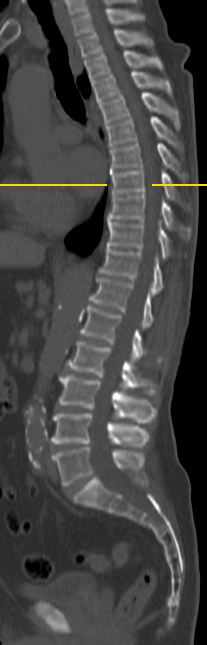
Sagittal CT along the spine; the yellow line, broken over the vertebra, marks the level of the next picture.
The line runs through the body of T8.
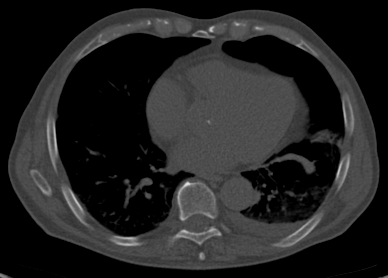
CT, axial slice, bone window.
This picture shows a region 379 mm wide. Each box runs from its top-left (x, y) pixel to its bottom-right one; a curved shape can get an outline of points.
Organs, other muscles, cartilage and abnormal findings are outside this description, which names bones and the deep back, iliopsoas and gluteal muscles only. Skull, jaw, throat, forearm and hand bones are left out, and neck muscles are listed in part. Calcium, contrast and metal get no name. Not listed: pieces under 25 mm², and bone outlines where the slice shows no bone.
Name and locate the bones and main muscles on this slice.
[{"structure": "part of T7", "location": "(199, 253) to (204, 259)"}, {"structure": "T8 vertebra", "location": "(178, 182) to (215, 221) and (165, 228) to (221, 245)"}, {"structure": "left 5th rib", "location": "(296, 40) to (317, 56)"}, {"structure": "left 6th rib", "location": "(342, 96) to (352, 135)"}, {"structure": "left 7th rib", "location": "(335, 154) to (349, 192)"}, {"structure": "left 8th rib", "location": "outline (315, 216) (320, 216) (320, 218) (314, 227) (294, 244) (273, 245) (297, 231)"}, {"structure": "right 5th rib", "location": "(76, 34) to (106, 59)"}, {"structure": "right 6th rib", "location": "(47, 119) to (57, 173)"}, {"structure": "right 7th rib", "location": "outline (62, 188) (71, 189) (83, 210) (84, 222) (89, 227) (75, 215) (68, 205)"}, {"structure": "right 8th rib", "location": "(112, 236) to (143, 245)"}, {"structure": "sternum", "location": "(194, 28) to (213, 37)"}, {"structure": "right scapula", "location": "(31, 170) to (51, 195)"}, {"structure": "left deep back muscles", "location": "(207, 240) to (254, 258)"}, {"structure": "right deep back muscles", "location": "(149, 242) to (194, 258)"}]